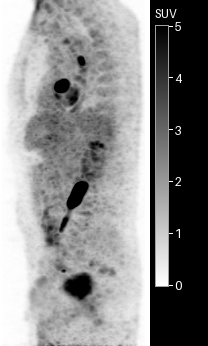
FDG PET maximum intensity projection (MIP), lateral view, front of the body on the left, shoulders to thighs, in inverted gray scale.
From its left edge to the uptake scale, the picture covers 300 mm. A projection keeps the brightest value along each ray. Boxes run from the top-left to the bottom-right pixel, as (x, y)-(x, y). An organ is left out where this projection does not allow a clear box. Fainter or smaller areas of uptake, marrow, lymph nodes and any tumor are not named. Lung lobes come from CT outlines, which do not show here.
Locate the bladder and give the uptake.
At (59, 272)-(95, 304); peak above the display maximum of SUV 5.
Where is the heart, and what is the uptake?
At (30, 71)-(84, 114); peak above the display maximum of SUV 5.
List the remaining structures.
Kidney region: (71, 129)-(110, 192); peak above the display maximum of SUV 5
Liver: (21, 107)-(116, 195); around SUV 2.6 as projected
An area of increased uptake lies at the level of the abdomen, covering (66, 181)-(88, 211); peak above the display maximum of SUV 5. A focus of increased uptake lies at the level of the chest, at (53, 78)-(70, 93); peak above the display maximum of SUV 5. Focal uptake at the level of the chest, at (75, 54)-(88, 68): peak above the display maximum of SUV 5. Focal uptake at the level of the pelvis, at (58, 215)-(68, 232): peak above the display maximum of SUV 5. There is a focus of increased uptake at the level of the lower neck or upper chest (SUV up to 4.1 here), at (34, 0)-(43, 13). There is a focus of increased uptake at the level of the chest (SUV up to 4.0 here), at (62, 36)-(70, 43).